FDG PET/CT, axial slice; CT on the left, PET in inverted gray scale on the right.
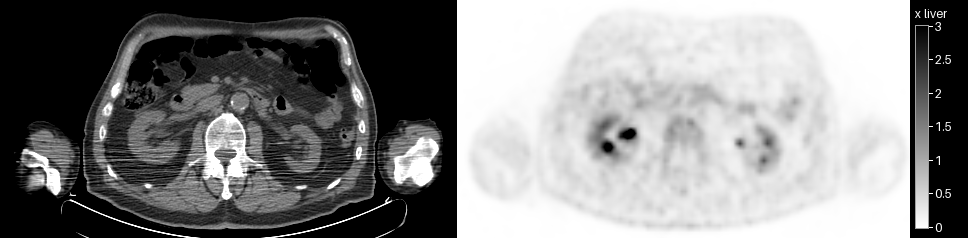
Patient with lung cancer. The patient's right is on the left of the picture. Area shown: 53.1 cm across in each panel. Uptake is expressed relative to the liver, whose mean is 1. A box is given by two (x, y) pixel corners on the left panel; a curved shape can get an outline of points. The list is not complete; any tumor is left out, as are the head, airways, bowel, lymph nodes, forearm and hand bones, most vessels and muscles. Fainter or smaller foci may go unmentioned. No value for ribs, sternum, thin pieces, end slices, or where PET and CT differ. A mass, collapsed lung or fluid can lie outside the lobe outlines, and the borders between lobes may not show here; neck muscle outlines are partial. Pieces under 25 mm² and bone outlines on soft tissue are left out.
The slice passes through the abdomen.
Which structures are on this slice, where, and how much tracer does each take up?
Left kidney, (286, 125)-(321, 171), mean uptake 1.2 times the liver's. Right kidney (128, 111)-(178, 162): mean uptake 1.3 times the liver's. Pancreas (183, 84)-(217, 98): mean uptake 0.7 times the liver's. Aorta, (231, 92)-(249, 110), mean uptake 0.8 times the liver's. Inferior vena cava: (197, 96)-(221, 110). Left deep back muscles (234, 171)-(292, 210): mean uptake 0.3 times the liver's. Right deep back muscles (153, 174)-(218, 210): mean uptake 0.4 times the liver's. Left psoas, (247, 123)-(260, 154), mean uptake 0.3 times the liver's. Right psoas: (191, 126)-(202, 157). The left humerus is at (394, 138)-(437, 182), mean uptake 0.2 times the liver's. The right humerus is at (23, 150)-(59, 193), mean uptake 0.2 times the liver's. Vertebrae (parts of two levels) outline (224, 114) (232, 115) (240, 123) (244, 131) (244, 152) (259, 165) (248, 165) (245, 175) (239, 175) (236, 165) (231, 162) (237, 154) (236, 150) (219, 147) (213, 151) (218, 162) (213, 164) (212, 172) (205, 179) (204, 161) (190, 163) (204, 158) (207, 153) (207, 129) (215, 119) and outline (217, 163) (222, 168) (222, 177) (227, 179) (227, 190) (230, 193) (228, 198) (223, 198) (222, 196) (224, 188) (223, 179) (212, 173) and (227, 163)-(238, 176): mean uptake 0.9 times the liver's. Right ribs at (111, 86)-(116, 96) and (103, 104)-(110, 115) and (100, 126)-(104, 139) and (108, 166)-(116, 177) and (145, 184)-(151, 187). Left ribs: (353, 90)-(362, 106) and (359, 121)-(364, 132) and (356, 147)-(361, 158) and (328, 179)-(339, 188) and (296, 186)-(305, 189).
Increased uptake in or close to the right kidney lies at (144, 141)-(156, 153) and (162, 128)-(178, 139); brightest of these: peak above 3 times the liver's mean, the top of the scale.